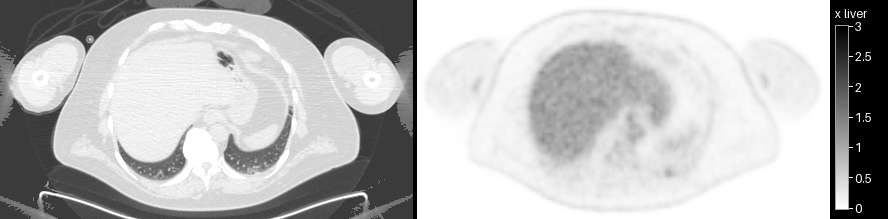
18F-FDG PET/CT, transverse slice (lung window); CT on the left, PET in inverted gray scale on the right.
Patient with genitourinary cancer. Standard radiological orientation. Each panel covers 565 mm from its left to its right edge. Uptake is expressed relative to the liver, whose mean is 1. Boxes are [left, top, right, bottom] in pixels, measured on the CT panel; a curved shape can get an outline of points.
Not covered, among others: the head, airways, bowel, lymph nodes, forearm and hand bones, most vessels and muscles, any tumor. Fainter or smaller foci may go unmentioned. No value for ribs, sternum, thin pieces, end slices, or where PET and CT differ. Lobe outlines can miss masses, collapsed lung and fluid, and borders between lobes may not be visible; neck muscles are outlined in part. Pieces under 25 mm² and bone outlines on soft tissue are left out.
Level of the lung bases and upper abdomen.
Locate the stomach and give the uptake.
Outline 219,54 230,58 235,76 248,83 254,91 254,100 244,120 236,121 231,116 232,104 236,96 236,82 231,72 220,64; mean uptake 0.9 times the liver's.
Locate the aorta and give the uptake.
At [210, 125, 228, 142]; mean uptake 0.8 times the liver's.
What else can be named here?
Right ribs: [119, 50, 128, 64] and [109, 84, 113, 97] and [108, 116, 111, 132] and [116, 152, 136, 178] and outline 189,159 193,164 188,174 176,182 165,185 165,183 178,176 185,169
Left deep back muscles: [210, 177, 247, 192]; mean uptake 0.2 times the liver's
Liver: [113, 44, 235, 158]; mean uptake on this slice 1.0 times the whole liver's mean
Sternum: [195, 24, 217, 31]
Left humerus: [364, 72, 380, 87]; mean uptake 0.2 times the liver's
Spleen: [249, 126, 273, 143]
Left ribs: [259, 39, 268, 51] and [281, 61, 290, 73] and [292, 90, 297, 101] and [292, 119, 296, 133] and [266, 150, 288, 177] and outline 220,158 229,169 242,177 233,177 224,172 219,165
Right ventricle: [245, 53, 256, 61]
Inferior vena cava: [186, 110, 199, 122]
Vertebrae (parts of two levels): [189, 135, 219, 172] and [201, 176, 209, 186]; mean uptake 0.5 times the liver's
Right lower lobe: outline 192,124 182,143 185,163 181,170 169,179 152,180 140,176 120,154 118,139 127,152 134,157 143,160 160,159 171,152 179,137; mean uptake 0.4 times the liver's
Right deep back muscles: [167, 178, 202, 195]; mean uptake 0.3 times the liver's
Right humerus: [32, 70, 48, 86]; mean uptake 0.2 times the liver's
Left lower lobe: [223, 113, 290, 175]; mean uptake 0.3 times the liver's
Left upper lobe: [286, 103, 291, 113]